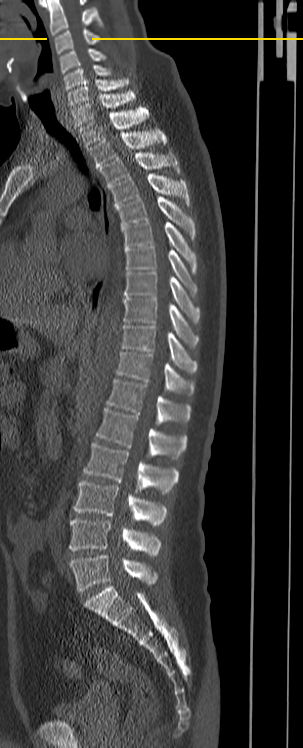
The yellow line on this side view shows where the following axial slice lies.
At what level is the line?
The line runs through the body of C3.
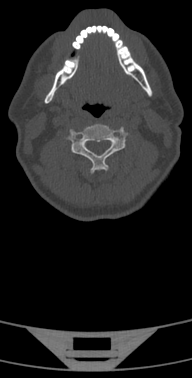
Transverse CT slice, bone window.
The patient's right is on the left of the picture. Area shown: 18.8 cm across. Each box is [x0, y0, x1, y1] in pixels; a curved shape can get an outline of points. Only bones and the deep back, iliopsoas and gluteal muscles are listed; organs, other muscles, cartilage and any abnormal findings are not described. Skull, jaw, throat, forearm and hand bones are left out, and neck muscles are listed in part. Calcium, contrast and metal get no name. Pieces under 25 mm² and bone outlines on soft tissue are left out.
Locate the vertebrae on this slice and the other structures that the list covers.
[{"structure": "C3", "location": "[67, 125, 127, 173]"}]